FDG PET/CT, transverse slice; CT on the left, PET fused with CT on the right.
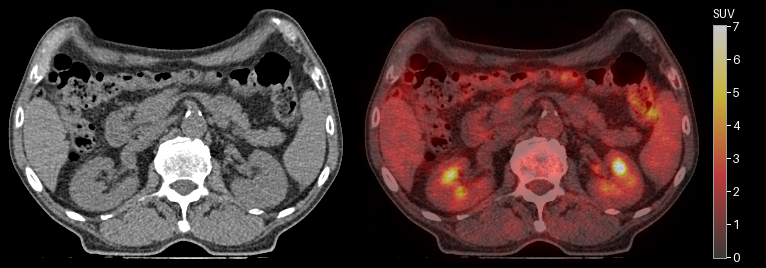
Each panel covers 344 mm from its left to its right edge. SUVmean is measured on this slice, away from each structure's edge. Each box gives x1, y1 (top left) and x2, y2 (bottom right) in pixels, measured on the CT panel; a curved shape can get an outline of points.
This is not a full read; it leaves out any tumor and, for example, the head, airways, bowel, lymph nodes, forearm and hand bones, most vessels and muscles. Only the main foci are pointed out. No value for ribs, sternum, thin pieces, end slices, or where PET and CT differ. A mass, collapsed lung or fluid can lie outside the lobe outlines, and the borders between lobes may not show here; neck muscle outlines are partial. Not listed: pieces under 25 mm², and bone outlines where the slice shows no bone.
Abdominal level.
Anatomy and uptake:
- Left adrenal gland: x1=224 y1=134 x2=233 y2=138
- Gallbladder: x1=50 y1=93 x2=57 y2=98
- Left kidney: x1=231 y1=150 x2=287 y2=206; SUVmean 2.9, above the liver
- Right kidney: x1=69 y1=156 x2=137 y2=210; SUVmean 2.3, above the liver
- Liver: x1=23 y1=97 x2=68 y2=189; SUVmean 1.9
- Pancreas: outline 218,94 230,97 239,105 252,130 274,127 285,134 285,138 279,144 261,146 249,143 235,133 231,123 220,126 206,107 207,99 and x1=134 y1=88 x2=176 y2=123; SUVmean 1.4, below the liver
- Spleen: x1=283 y1=91 x2=325 y2=186; SUVmean 2.1, similar to the liver
- Aorta: x1=181 y1=113 x2=206 y2=136; SUVmean 1.5, below the liver
- Inferior vena cava: x1=138 y1=124 x2=162 y2=143; SUVmean 1.2, below the liver
- Left deep back muscles: x1=191 y1=202 x2=259 y2=241; SUVmean 0.9
- Right deep back muscles: x1=103 y1=204 x2=177 y2=241; SUVmean 1.0
- Left psoas: x1=211 y1=165 x2=222 y2=187
- Right psoas: x1=147 y1=168 x2=156 y2=186
- Vertebra: x1=155 y1=137 x2=211 y2=230; SUVmean 2.1
- Right ribs: x1=30 y1=65 x2=42 y2=81 and x1=17 y1=107 x2=22 y2=126 and x1=26 y1=167 x2=40 y2=189 and x1=66 y1=211 x2=83 y2=220 and x1=101 y1=214 x2=111 y2=218
- Left ribs: x1=312 y1=68 x2=325 y2=87 and x1=326 y1=116 x2=333 y2=133 and x1=318 y1=168 x2=328 y2=184 and x1=278 y1=208 x2=293 y2=216 and x1=251 y1=208 x2=262 y2=213
Increased uptake in or close to the left kidney lies at x1=256 y1=158 x2=270 y2=175; peak above SUV 7, the top of the scale. On PET there is increased uptake at x1=87 y1=169 x2=101 y2=182 and x1=101 y1=188 x2=107 y2=195, in or next to the right kidney (highest among them: peak SUV 6.5 in this picture).